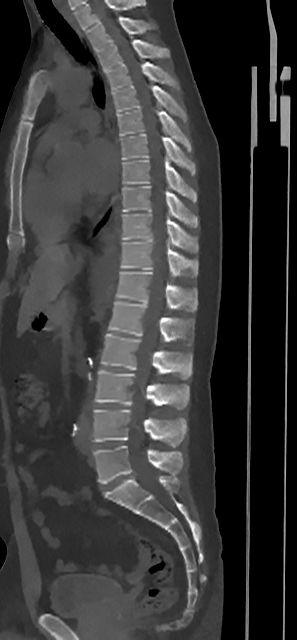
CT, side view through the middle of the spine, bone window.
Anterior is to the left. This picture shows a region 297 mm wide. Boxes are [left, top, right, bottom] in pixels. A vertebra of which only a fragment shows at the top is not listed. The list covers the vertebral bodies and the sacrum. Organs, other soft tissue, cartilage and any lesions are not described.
Vertebral bodies, top to bottom:
T1: [76, 5, 96, 25]
T2: [87, 23, 107, 45]
T3: [99, 42, 120, 65]
T4: [106, 64, 129, 86]
T5: [114, 86, 137, 108]
T6: [118, 108, 143, 131]
T7: [121, 133, 147, 155]
T8: [123, 158, 148, 181]
T9: [123, 186, 150, 209]
T10: [123, 212, 152, 237]
T11: [121, 240, 152, 267]
T12: [117, 270, 150, 299]
L1: [111, 300, 145, 333]
L2: [102, 334, 139, 366]
L3: [96, 370, 133, 401]
L4: [95, 408, 129, 439]
L5: [96, 444, 130, 481]
Sacrum and coccyx: [104, 474, 206, 629]